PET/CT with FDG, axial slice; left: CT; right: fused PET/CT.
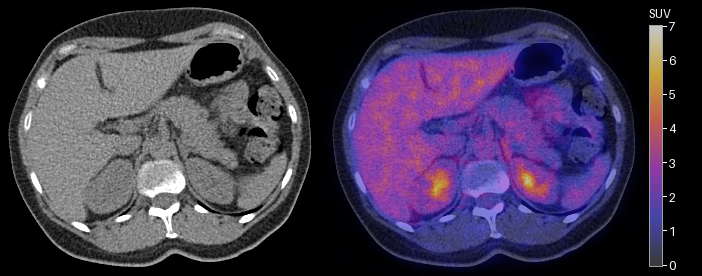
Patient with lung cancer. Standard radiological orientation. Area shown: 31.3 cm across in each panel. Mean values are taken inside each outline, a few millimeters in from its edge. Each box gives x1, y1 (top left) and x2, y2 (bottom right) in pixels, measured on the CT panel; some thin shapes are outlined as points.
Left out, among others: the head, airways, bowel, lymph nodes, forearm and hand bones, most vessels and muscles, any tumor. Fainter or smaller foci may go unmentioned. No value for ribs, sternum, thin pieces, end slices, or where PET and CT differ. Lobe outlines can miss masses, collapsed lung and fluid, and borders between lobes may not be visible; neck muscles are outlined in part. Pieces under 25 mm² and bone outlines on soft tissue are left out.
The slice passes through the abdomen.
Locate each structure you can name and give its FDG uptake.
| Structure | Location | Uptake |
|---|---|---|
| left adrenal gland | x1=178 y1=142 x2=194 y2=160 | - |
| left kidney | x1=186 y1=158 x2=231 y2=203 | SUVmean 3.8 |
| right kidney | x1=86 y1=159 x2=131 y2=212 | SUVmean 3.5 |
| liver | x1=31 y1=41 x2=204 y2=220 | SUVmean 2.9 |
| pancreas | outline 180,96 199,106 202,117 210,122 224,144 222,148 236,156 236,165 194,151 180,127 171,118 154,111 161,101 | SUVmean 2.2 |
| spleen | x1=235 y1=153 x2=287 y2=209 | SUVmean 2.1 |
| stomach | x1=186 y1=39 x2=244 y2=85 | SUVmean 0.9 |
| aorta | x1=149 y1=138 x2=171 y2=157 | SUVmean 2.4 |
| inferior vena cava | x1=117 y1=135 x2=140 y2=154 | SUVmean 2.1 |
| portal and splenic vein | x1=115 y1=121 x2=137 y2=131 | - |
| left deep back muscles | x1=174 y1=210 x2=236 y2=242 | SUVmean 0.8 |
| right deep back muscles | x1=97 y1=216 x2=164 y2=248 | SUVmean 1.0 |
| vertebra | x1=141 y1=172 x2=184 y2=197 and x1=154 y1=204 x2=177 y2=237 | - |
| right ribs | x1=37 y1=79 x2=43 y2=88 and x1=24 y1=113 x2=30 y2=129 and x1=32 y1=173 x2=40 y2=192 and x1=117 y1=215 x2=130 y2=220 and x1=74 y1=222 x2=90 y2=231 | - |
| left ribs | x1=268 y1=67 x2=277 y2=80 and x1=289 y1=107 x2=296 y2=121 and x1=282 y1=170 x2=290 y2=188 and x1=195 y1=206 x2=206 y2=212 and x1=240 y1=215 x2=253 y2=221 | - |
Increased uptake in or close to the left kidney lies at x1=196 y1=171 x2=210 y2=190; peak SUV 6.9 in this picture. On PET there is increased uptake at x1=107 y1=172 x2=124 y2=196, in or next to the right kidney (peak SUV 6.0 in this picture).